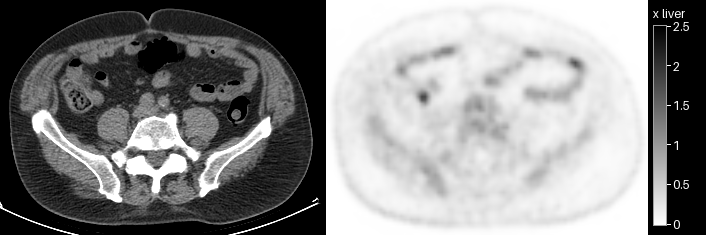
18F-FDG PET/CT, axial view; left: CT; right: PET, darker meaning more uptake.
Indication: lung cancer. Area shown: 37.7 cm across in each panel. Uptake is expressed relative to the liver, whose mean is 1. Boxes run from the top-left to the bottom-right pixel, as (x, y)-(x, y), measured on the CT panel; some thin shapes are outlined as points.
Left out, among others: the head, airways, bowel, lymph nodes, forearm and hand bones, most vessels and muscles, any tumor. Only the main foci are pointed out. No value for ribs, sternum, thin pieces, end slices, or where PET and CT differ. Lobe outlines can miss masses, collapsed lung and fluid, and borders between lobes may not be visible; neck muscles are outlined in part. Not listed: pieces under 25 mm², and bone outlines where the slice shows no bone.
The slice passes through the pelvis.
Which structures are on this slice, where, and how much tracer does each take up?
On this slice:
- Left common iliac artery: (158, 96)-(168, 107)
- Right common iliac artery: (140, 93)-(153, 105)
- Left common iliac vein: (146, 106)-(158, 114)
- Right common iliac vein: (132, 104)-(145, 118)
- Left paraspinal muscles: (163, 175)-(196, 203); about 0.3 x liver
- Right paraspinal muscles: (122, 176)-(150, 205); about 0.3 x liver
- Right gluteus maximus: (72, 188)-(95, 197)
- Left gluteus medius: (221, 141)-(266, 180); about 0.3 x liver
- Right gluteus medius: outline (40, 137) (50, 141) (89, 170) (95, 178) (95, 184) (87, 186) (51, 165) (40, 147); about 0.4 x liver
- Left psoas muscle: (183, 108)-(216, 142); about 0.3 x liver
- Right psoas muscle: (98, 108)-(128, 141); about 0.4 x liver
- Right iliacus muscle: (66, 134)-(95, 150)
- Left iliac bone: outline (267, 118) (269, 134) (230, 160) (218, 174) (217, 186) (200, 196) (199, 180) (209, 157) (243, 141); about 0.6 x liver
- Right iliac bone: outline (43, 110) (50, 115) (58, 130) (71, 144) (83, 151) (103, 156) (108, 161) (118, 180) (120, 201) (114, 201) (99, 191) (97, 177) (84, 163) (44, 133) (34, 129) (33, 116); about 0.7 x liver
- Sacrum: (112, 152)-(125, 166) and (127, 158)-(138, 166) and (192, 153)-(197, 159)
- Vertebra: (127, 116)-(193, 155) and outline (172, 158) (181, 170) (163, 175) (155, 192) (152, 190) (152, 176) (133, 173) (140, 162) (157, 171); about 0.7 x liver